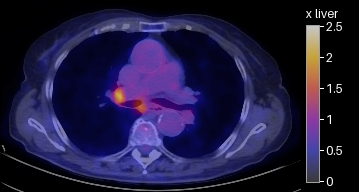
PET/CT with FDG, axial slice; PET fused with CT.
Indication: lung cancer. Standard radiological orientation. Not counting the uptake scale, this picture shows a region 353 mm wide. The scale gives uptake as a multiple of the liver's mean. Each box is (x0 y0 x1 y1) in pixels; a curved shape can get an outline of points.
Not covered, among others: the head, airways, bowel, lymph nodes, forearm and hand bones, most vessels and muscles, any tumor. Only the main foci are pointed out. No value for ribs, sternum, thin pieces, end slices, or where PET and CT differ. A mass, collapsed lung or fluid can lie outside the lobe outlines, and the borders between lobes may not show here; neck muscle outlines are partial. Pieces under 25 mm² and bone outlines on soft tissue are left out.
Thoracic level.
Outlined structures:
Left lower lobe: (164 123 226 157); mean uptake 0.3 times the liver's
Right lower lobe: (72 108 139 154); mean uptake 0.3 times the liver's
Left upper lobe: (163 30 243 136); mean uptake 0.2 times the liver's
Right upper lobe: (53 31 147 140); mean uptake 0.2 times the liver's
Aorta: (132 39 163 69) and (158 109 184 136); mean uptake 0.8 times the liver's
Pulmonary artery: (133 62 181 101) and (185 111 192 121); mean uptake 0.8 times the liver's
Left deep back muscles: (149 160 176 173)
Right deep back muscles: (116 159 140 172)
Left scapula: (226 123 265 156)
Right scapula: (29 118 64 149)
Sternum: (138 22 167 31)
Vertebrae (parts of two levels): (131 122 158 145) and (133 150 139 155) and (149 150 158 156) and (132 154 159 167); mean uptake 0.7 times the liver's
Right ribs: (55 51 66 68) and (46 82 51 99) and (53 119 68 145) and (104 140 134 160)
Left ribs: (235 58 245 79) and (240 101 248 121) and (216 135 235 156) and (158 144 182 162)
There is a focus of increased uptake in the chest, right of the midline, next to the right upper lobe (peak uptake 2.1 times the liver's mean), at (115 89 124 103). There is a focus of increased uptake in the chest, near the midline, next to the right lower lobe (peak uptake 1.6 times the liver's mean), at (136 100 145 111).